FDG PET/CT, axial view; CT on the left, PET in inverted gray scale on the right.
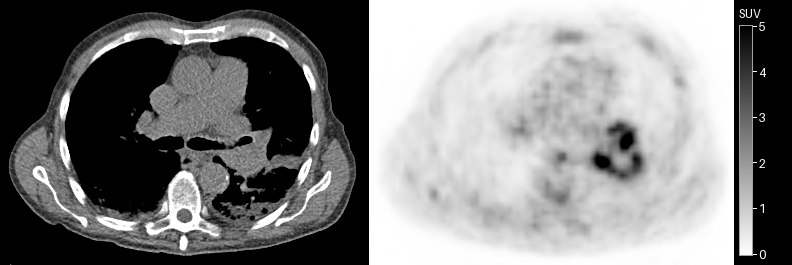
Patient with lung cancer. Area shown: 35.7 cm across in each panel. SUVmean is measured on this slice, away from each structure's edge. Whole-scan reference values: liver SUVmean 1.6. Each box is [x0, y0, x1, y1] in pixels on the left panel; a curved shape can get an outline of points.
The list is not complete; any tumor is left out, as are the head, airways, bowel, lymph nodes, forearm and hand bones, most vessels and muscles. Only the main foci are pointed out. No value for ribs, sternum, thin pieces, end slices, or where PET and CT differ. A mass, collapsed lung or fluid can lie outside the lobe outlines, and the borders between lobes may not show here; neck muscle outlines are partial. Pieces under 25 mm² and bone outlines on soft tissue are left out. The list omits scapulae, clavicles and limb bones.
The slice passes through the chest.
Anatomy and uptake:
Left lower lobe: outline 231,174 242,180 235,183 241,195 255,191 263,193 267,189 265,186 248,186 247,183 265,186 273,177 276,184 272,189 276,190 277,186 282,193 276,201 254,201 255,196 251,195 249,201 241,204 218,200 218,207 215,207 214,200 231,184
Right lower lobe: [103, 152, 179, 211]; SUVmean about 0.6, well below the liver
Left upper lobe: [211, 37, 311, 159] and [269, 166, 296, 196]; SUVmean about 0.6, well below the liver
Right upper lobe: [66, 38, 179, 202]; SUVmean about 0.6, well below the liver
Aorta: [172, 57, 208, 93] and [198, 163, 228, 194]; SUVmean about 1.1, below the liver
Pulmonary artery: [155, 58, 246, 131] and [238, 154, 259, 168]; SUVmean about 1.3, below the liver
Left deep back muscles: [189, 232, 220, 247]; SUVmean about 0.8
Right deep back muscles: [149, 229, 177, 245]; SUVmean about 0.9
Sternum: [181, 28, 219, 43]
Vertebrae (parts of two levels): outline 180,172 193,177 199,191 199,216 219,228 216,236 199,228 183,231 167,227 157,233 147,231 152,223 169,214 169,185 and [180, 235, 186, 248]; SUVmean about 1.9
Right ribs: [90, 34, 130, 62] and [61, 92, 68, 119] and [60, 140, 69, 168] and [70, 180, 83, 204] and [160, 202, 166, 214] and [100, 218, 136, 230]
Left ribs: [266, 32, 287, 48] and [304, 66, 314, 90] and [311, 125, 317, 145] and [298, 160, 310, 184] and [252, 205, 285, 228]
An area of increased uptake lies in the chest, left of the midline, next to the left upper lobe and the pulmonary artery, covering [221, 122, 274, 180]; peak over SUV 5, where the scale ends. A focus of increased uptake lies in the chest, near the midline, at [188, 153, 196, 161]; peak SUV 3.2 in this picture.